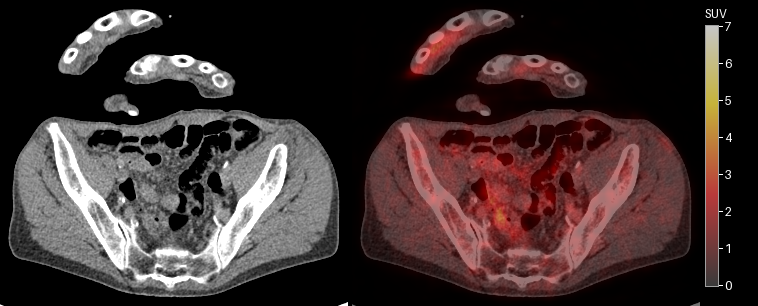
PET/CT with FDG, axial view; left: CT; right: fused PET/CT.
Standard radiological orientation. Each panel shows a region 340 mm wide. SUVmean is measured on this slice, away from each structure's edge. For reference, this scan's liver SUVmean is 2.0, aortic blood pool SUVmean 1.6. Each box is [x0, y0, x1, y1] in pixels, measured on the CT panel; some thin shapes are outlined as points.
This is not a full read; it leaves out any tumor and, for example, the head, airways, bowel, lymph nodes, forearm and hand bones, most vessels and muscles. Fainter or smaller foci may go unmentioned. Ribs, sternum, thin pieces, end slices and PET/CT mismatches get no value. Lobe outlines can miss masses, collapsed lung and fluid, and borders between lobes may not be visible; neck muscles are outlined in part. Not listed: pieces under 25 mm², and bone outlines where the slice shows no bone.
The slice passes through the pelvis.
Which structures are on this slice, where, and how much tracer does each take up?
[{"structure": "left iliac artery", "location": "[223, 162, 228, 170]"}, {"structure": "right iliac artery", "location": "[117, 158, 124, 167]"}, {"structure": "left iliac vein", "location": "[220, 169, 230, 187]"}, {"structure": "right iliac vein", "location": "[115, 168, 127, 181]"}, {"structure": "left gluteus maximus", "location": "outline 297,231 313,235 305,250 266,259 221,281 221,275 260,243 275,235", "uptake": "mean SUV 0.6"}, {"structure": "right gluteus maximus", "location": "outline 32,226 56,229 76,238 113,262 127,281 120,281 105,271 43,247 32,236", "uptake": "mean SUV 0.7"}, {"structure": "left gluteus medius", "location": "[255, 148, 328, 237]", "uptake": "mean SUV 0.8"}, {"structure": "right gluteus medius", "location": "outline 28,151 34,154 37,177 48,196 90,229 93,232 91,239 56,225 37,224 29,217 24,208 18,173 21,157", "uptake": "mean SUV 0.8"}, {"structure": "left gluteus minimus", "location": "outline 298,145 305,146 299,188 281,208 263,214 285,187 289,176 289,155", "uptake": "mean SUV 0.8"}, {"structure": "right gluteus minimus", "location": "outline 44,137 48,140 51,161 60,184 79,208 79,216 63,207 44,181 38,162 38,148", "uptake": "mean SUV 0.9"}, {"structure": "left iliopsoas muscle", "location": "[229, 131, 284, 190]", "uptake": "mean SUV 0.9"}, {"structure": "right iliopsoas muscle", "location": "[71, 138, 114, 193]", "uptake": "mean SUV 1.2"}, {"structure": "left iliac bone", "location": "outline 275,145 285,146 281,188 223,267 218,254 221,229 237,210 240,198 257,181", "uptake": "mean SUV 1.3"}, {"structure": "right iliac bone", "location": "outline 51,123 56,123 70,145 83,179 102,197 117,220 125,244 122,261 116,264 61,182 54,140 48,130", "uptake": "mean SUV 1.4"}, {"structure": "sacrum", "location": "[120, 222, 220, 287]", "uptake": "mean SUV 1.1"}]